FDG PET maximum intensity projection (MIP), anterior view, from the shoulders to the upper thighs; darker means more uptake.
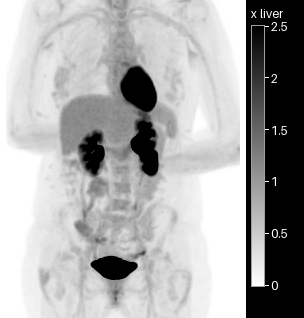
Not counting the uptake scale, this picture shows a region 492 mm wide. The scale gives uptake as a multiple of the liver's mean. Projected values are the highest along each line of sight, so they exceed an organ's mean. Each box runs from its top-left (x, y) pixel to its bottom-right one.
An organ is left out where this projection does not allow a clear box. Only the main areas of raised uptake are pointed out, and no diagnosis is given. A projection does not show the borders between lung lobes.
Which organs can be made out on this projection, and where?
Heart (105, 59) to (157, 113): peak above the display maximum of 2.5 x liver. Liver, (61, 95) to (161, 160), around 1.1 on the scale as projected. Left kidney (131, 114) to (161, 170): peak above the display maximum of 2.5 x liver. Right kidney (76, 126) to (108, 176): peak above the display maximum of 2.5 x liver. Bladder, (90, 255) to (137, 280), peak above the display maximum of 2.5 x liver.